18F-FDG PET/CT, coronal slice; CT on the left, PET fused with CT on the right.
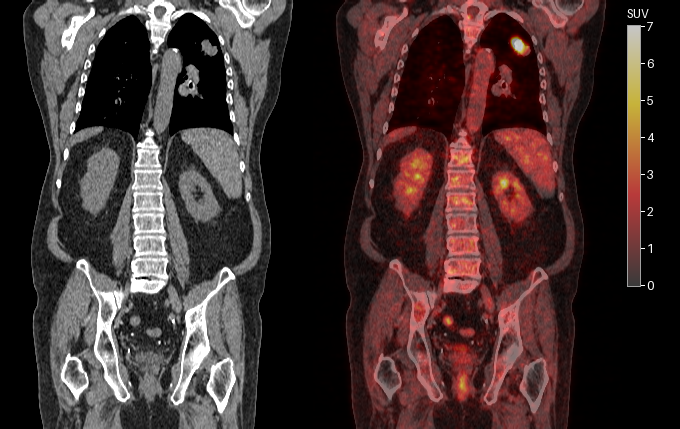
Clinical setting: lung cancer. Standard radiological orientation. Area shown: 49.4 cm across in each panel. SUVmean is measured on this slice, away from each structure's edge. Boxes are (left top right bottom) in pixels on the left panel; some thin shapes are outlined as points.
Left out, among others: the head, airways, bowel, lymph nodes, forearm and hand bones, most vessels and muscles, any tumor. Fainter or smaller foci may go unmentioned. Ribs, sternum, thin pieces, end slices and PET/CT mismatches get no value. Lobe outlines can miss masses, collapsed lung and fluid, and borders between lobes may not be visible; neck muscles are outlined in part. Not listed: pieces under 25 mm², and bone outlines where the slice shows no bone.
The plane lies in the back part of the trunk.
Outlined structures:
Left kidney: (178 169 219 220); SUVmean about 2.7
Right kidney: (79 148 119 213); SUVmean about 2.6
Liver: (74 127 101 141); SUVmean about 1.7
Left lower lobe: (170 71 232 134) and (175 71 185 87) and (184 62 186 65); SUVmean about 0.7
Right lower lobe: (75 60 150 138); SUVmean about 0.7
Left upper lobe: (168 13 223 74); SUVmean about 0.6
Right upper lobe: (93 17 148 66); SUVmean about 0.5
Spleen: (181 129 241 198); SUVmean about 2.1
Aorta: (153 49 180 134); SUVmean about 1.7
Left iliac vein: (167 285 180 312); SUVmean about 1.8
Pulmonary artery: (189 67 198 81)
Left deep back muscles: (167 0 177 3)
Right deep back muscles: (136 0 151 5)
Left gluteus medius: (220 281 240 353); SUVmean about 0.9
Right gluteus medius: (54 270 89 361); SUVmean about 1.0
Left gluteus minimus: (205 302 223 353); SUVmean about 1.1
Right gluteus minimus: (82 305 95 349)
Left psoas: (164 189 186 280); SUVmean about 1.0
Left iliopsoas: (185 275 216 308); SUVmean about 1.0
Right psoas: (114 189 129 263); SUVmean about 0.9
Right iliacus: (91 270 113 289); SUVmean about 0.9
Left ilium, acetabulum and ischium: outline 224,266 230,270 233,278 209,298 205,307 204,321 208,343 207,353 202,356 197,368 188,380 183,400 178,404 173,404 170,400 170,395 180,376 182,352 187,336 185,317 187,309 201,302 210,290 217,286 220,272; SUVmean about 1.3
Right ilium, acetabulum and ischium: outline 79,259 85,260 87,269 92,277 92,284 102,292 103,290 113,294 115,312 111,318 110,332 116,354 118,374 128,393 128,398 125,402 118,400 115,396 114,390 104,377 103,365 93,351 98,300 86,275 76,265; SUVmean about 1.4
Sacrum: (130 277 164 293) and (114 290 123 304); SUVmean about 1.8
Right clavicle: (84 0 92 1)
Left femur: (206 358 234 413); SUVmean about 0.5
Right femur: (61 354 87 400); SUVmean about 0.5
Left humerus: (242 0 270 16); SUVmean about 0.4
Left scapula: (219 0 254 27); SUVmean about 1.2
Right scapula: outline 90,7 92,7 93,11 92,16 78,28 69,50 63,48 62,34 65,28 68,27 72,15 87,15; SUVmean about 1.5
Vertebrae (parts of 11 levels): (148 0 172 8) and outline 134,6 153,9 153,16 156,19 162,18 167,10 166,7 174,7 174,10 169,15 169,27 160,23 149,23 151,20 149,15 139,12 and (151 26 167 40) and (153 39 161 48) and (146 133 152 136) and (139 139 157 147) and (135 150 160 166) and (132 170 161 188) and (132 193 163 211) and (133 214 164 233) and (134 236 166 256) and (131 259 167 278); SUVmean about 2.4
Right ribs: (125 7 135 12) and (146 21 148 27) and (98 28 104 36) and (88 45 94 53) and (84 60 89 68) and (81 73 85 81) and (79 88 83 96) and (76 103 80 113) and (70 122 74 134) and (64 148 67 158) and (56 180 59 186)
Left ribs: (172 11 186 18) and (193 11 209 21) and (219 37 223 44) and (224 52 228 63) and (226 67 231 76) and (228 81 232 89) and (226 94 231 104) and (230 111 233 121) and (234 133 238 143) and (240 161 243 171) and (246 193 249 199)
Increased uptake in or close to the left kidney lies at (187 178 194 186); peak SUV 6.5 in this picture. Increased uptake in or close to the right kidney lies at (94 187 99 192), (99 163 102 166) and (101 174 106 179); highest among them: peak SUV 5.5 in this picture.
Focal uptake in the left lung field, in or next to the left upper lobe, at (197 36 214 53): peak over SUV 7, where the scale ends.
There is also increased uptake at (147 382 150 387) (peak SUV 4.8 in this picture), outside the named organs.